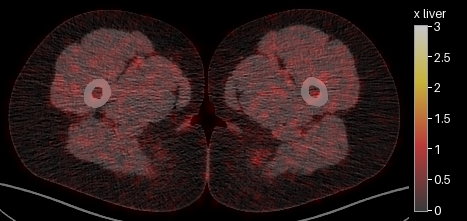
[18F]FDG PET/CT, axial slice; PET fused with CT.
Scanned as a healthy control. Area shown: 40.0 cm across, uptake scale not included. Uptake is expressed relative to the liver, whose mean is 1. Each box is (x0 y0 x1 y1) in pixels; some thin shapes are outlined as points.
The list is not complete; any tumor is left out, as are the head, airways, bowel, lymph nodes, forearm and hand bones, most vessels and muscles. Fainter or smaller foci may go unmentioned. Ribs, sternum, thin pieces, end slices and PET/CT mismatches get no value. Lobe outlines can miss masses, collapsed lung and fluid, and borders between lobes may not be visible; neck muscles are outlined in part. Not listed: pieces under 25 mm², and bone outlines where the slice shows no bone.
Level of the upper thighs, below the pelvic bones.
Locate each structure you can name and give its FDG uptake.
[{"structure": "left gluteus maximus", "location": "(274 118 344 171)", "uptake": "mean uptake 0.3 times the liver's"}, {"structure": "right gluteus maximus", "location": "(71 121 145 169)", "uptake": "mean uptake 0.3 times the liver's"}, {"structure": "left femur", "location": "(301 77 327 106)", "uptake": "mean uptake 0.4 times the liver's"}, {"structure": "right femur", "location": "(84 78 110 107)", "uptake": "mean uptake 0.4 times the liver's"}]